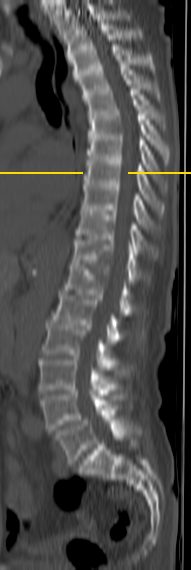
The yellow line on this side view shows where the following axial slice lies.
The line crosses the T8 vertebral body.
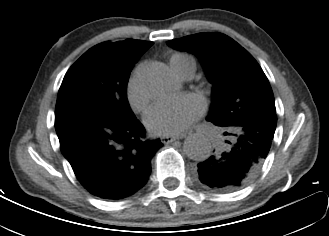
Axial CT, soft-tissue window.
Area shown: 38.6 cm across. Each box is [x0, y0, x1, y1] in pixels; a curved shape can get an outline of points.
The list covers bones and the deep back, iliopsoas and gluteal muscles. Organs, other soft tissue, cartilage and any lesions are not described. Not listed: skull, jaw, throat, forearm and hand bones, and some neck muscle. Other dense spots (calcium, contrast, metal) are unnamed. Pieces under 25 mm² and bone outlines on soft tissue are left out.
Structures:
Part of T7: [169, 200, 175, 211]
T8 vertebra: outline 169,149 181,157 183,184 201,197 198,203 183,194 172,197 159,195 148,203 143,203 143,198 159,187 157,159 160,153
Left 4th rib: [260, 61, 274, 82]
Left 5th rib: [275, 99, 283, 115]
Left 6th rib: [274, 127, 282, 144]
Left 7th rib: [262, 154, 273, 177]
Left 8th rib: outline 187,176 202,190 213,194 228,195 247,187 251,190 239,199 207,199 188,184
Right 4th rib: [53, 67, 67, 91]
Right 5th rib: [47, 111, 53, 128]
Right 6th rib: [50, 135, 58, 150]
Right 7th rib: [63, 161, 74, 183]
Right 8th rib: outline 152,178 155,180 154,184 139,201 132,205 119,209 102,209 89,200 109,203 125,202 144,190
Sternum: [150, 30, 173, 40]
Left scapula: [285, 114, 304, 148]
Right scapula: outline 29,148 59,173 60,176 50,173 41,164 36,162 31,156
Left deep back muscles: [177, 198, 205, 213]
Right deep back muscles: [135, 199, 168, 215]